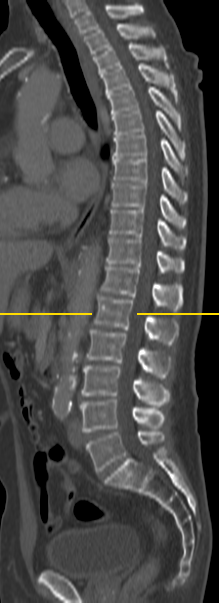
The yellow line on this side view shows where the following axial slice lies.
Level: L1.
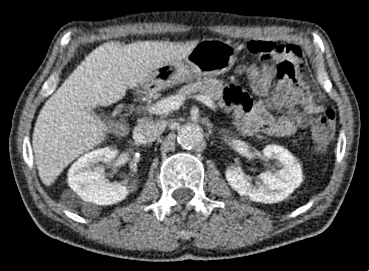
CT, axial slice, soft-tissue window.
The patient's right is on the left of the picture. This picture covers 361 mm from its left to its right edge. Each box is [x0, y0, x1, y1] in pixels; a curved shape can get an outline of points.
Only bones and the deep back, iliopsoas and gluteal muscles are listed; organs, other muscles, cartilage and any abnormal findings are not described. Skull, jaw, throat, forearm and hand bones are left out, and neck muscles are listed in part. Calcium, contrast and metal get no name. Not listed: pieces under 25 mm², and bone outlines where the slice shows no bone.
| Structure | Location |
|---|---|
| L1 vertebra | [145, 154, 222, 219] |
| left 9th rib | [325, 80, 330, 90] |
| left 10th rib | [337, 132, 344, 159] |
| left 11th rib | [293, 201, 312, 216] |
| right 10th rib | [23, 137, 31, 163] |
| right 11th rib | [63, 211, 84, 222] |
| left deep back muscles | [191, 208, 265, 247] |
| right deep back muscles | [96, 214, 179, 248] |
| left psoas | [206, 161, 228, 196] |
| right psoas | [142, 167, 156, 197] |